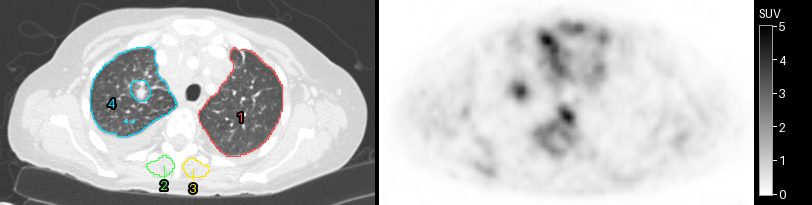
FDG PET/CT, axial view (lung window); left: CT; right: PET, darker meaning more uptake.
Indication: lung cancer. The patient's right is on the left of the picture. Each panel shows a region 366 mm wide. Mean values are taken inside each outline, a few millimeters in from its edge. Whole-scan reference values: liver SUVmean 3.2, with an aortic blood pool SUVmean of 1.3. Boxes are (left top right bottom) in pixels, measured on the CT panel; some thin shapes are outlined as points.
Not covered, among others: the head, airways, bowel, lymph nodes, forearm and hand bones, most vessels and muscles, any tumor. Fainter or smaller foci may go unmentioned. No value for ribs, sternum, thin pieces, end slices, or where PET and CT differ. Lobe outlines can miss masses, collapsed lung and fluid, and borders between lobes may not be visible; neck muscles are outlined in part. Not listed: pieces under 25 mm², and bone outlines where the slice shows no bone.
Thoracic level.
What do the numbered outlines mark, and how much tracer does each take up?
1: left upper lobe, SUVmean 0.4, well below the liver
2: right deep back muscles, SUVmean 0.3
3: left deep back muscles, SUVmean 0.5
4: right upper lobe, SUVmean 0.5, well below the liver
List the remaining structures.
Left clavicle: (212 33 223 43)
Right clavicle: (161 34 176 44)
Left scapula: outline 302,128 311,129 312,136 303,138 287,159 266,174 265,181 253,178 241,180 245,172 261,173 276,166 294,148 298,132
Right scapula: outline 56,115 63,115 67,118 78,146 101,168 112,170 115,175 98,173 94,162 75,146 69,131 64,126 51,121 51,117
Sternum: (173 20 215 34)
Vertebrae (parts of two levels): (167 114 195 137) and (164 143 170 148) and (162 146 196 176) and (150 154 156 159); SUVmean 2.4
Right ribs: (129 36 145 48) and (92 61 103 75) and (82 100 88 115) and (90 130 104 149) and (129 152 145 159)
Left ribs: (239 40 249 48) and (275 66 286 83) and (283 106 289 122) and (259 138 275 154) and (213 158 232 165)